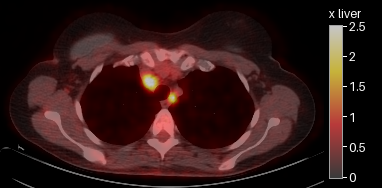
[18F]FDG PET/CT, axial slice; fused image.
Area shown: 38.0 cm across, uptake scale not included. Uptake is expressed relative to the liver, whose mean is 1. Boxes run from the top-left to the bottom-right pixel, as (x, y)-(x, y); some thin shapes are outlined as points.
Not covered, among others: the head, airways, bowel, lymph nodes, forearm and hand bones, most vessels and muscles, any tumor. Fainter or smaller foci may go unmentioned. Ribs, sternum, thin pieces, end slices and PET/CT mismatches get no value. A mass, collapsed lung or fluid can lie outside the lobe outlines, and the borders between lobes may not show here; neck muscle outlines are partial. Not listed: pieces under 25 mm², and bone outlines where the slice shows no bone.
The slice passes through the chest.
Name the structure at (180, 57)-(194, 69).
Left clavicle.
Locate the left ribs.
At (204, 64)-(213, 71) and (238, 73)-(248, 91) and (251, 110)-(258, 126) and (229, 133)-(248, 149).
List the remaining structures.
Right scapula: outline (47, 111) (58, 113) (63, 130) (71, 138) (100, 150) (104, 162) (85, 157) (80, 147) (67, 138) (59, 126) (45, 115)
Right deep back muscles: (133, 146)-(158, 163); mean uptake 0.4 times the liver's
Left scapula: outline (271, 118) (278, 119) (278, 123) (271, 126) (256, 145) (242, 152) (231, 167) (220, 168) (224, 161) (254, 145) (265, 133)
Right ribs: (114, 57)-(132, 67) and (90, 66)-(101, 81) and (76, 102)-(82, 120) and (85, 129)-(99, 144)
Left deep back muscles: (166, 147)-(191, 163); mean uptake 0.3 times the liver's
Right clavicle: (140, 51)-(155, 66)
Right upper lobe: (82, 67)-(160, 143); mean uptake 0.2 times the liver's
Vertebra: (153, 111)-(173, 136) and (148, 138)-(177, 156)
Sternum: (151, 49)-(186, 62)
Left upper lobe: (170, 68)-(252, 147); mean uptake 0.2 times the liver's
Focal uptake in the chest, near the midline, next to the right upper lobe, at (143, 74)-(157, 89): peak above 2.5 times the liver's mean, the top of the scale. Focal uptake in the chest, near the midline, next to the left upper lobe, at (168, 93)-(176, 102): peak uptake 2.4 times the liver's mean.